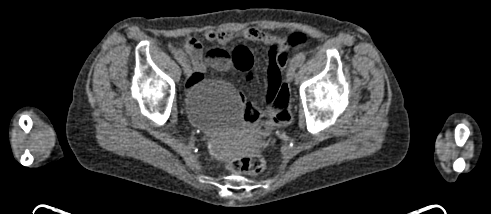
Transverse CT slice, soft-tissue window.
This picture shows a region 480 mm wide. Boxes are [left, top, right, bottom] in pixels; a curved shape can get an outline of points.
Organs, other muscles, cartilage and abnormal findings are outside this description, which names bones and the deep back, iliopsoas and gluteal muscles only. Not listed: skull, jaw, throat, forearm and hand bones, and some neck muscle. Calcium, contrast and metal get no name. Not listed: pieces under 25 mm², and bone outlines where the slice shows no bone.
Pelvic level.
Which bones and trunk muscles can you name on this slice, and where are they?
[{"structure": "left ilium and acetabulum", "location": "[300, 49, 349, 132]"}, {"structure": "right ilium", "location": "[131, 41, 175, 125]"}, {"structure": "sacrum", "location": "outline 231,175 253,181 254,184 261,184 263,181 268,183 267,186 254,186 250,189 229,186 227,189 230,193 223,196 218,185 200,180 200,177 207,177 216,183"}, {"structure": "left gluteus maximus", "location": "outline 380,113 385,118 384,137 373,151 320,166 292,182 280,182 283,172 291,164 316,150 353,137"}, {"structure": "right gluteus maximus", "location": "outline 94,107 98,107 111,123 139,133 181,161 195,175 198,185 106,148 94,129"}, {"structure": "left gluteus medius", "location": "[350, 61, 381, 131]"}, {"structure": "right gluteus medius", "location": "[92, 50, 124, 122]"}, {"structure": "left gluteus minimus", "location": "[336, 57, 365, 128]"}, {"structure": "right gluteus minimus", "location": "[109, 44, 139, 114]"}, {"structure": "left iliopsoas", "location": "outline 340,35 344,35 347,42 328,49 324,65 315,74 297,80 297,67 325,41"}, {"structure": "right iliopsoas", "location": "outline 134,32 147,35 176,61 178,74 175,77 169,77 160,69 152,59 148,43 134,37"}]